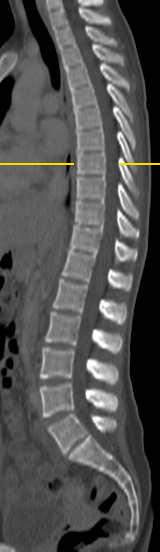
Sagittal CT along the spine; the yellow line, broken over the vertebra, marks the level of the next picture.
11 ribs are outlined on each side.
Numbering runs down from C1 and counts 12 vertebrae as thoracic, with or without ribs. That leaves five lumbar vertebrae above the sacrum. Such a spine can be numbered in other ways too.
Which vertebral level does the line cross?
The slice is at T8.
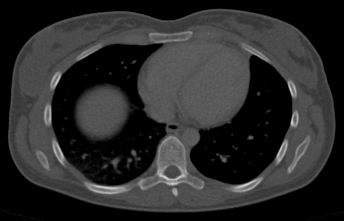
Axial CT, bone window.
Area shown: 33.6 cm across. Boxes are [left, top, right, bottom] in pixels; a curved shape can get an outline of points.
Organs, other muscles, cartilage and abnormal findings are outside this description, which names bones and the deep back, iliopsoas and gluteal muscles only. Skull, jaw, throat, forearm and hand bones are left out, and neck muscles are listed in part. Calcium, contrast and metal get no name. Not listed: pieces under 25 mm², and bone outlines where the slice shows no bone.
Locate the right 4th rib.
At [77, 45, 100, 59].
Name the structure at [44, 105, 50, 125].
Right 6th rib.
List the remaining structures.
Left 8th rib: [226, 177, 262, 192]
Part of T7: [172, 188, 176, 195]
Left deep back muscles: [180, 185, 217, 202]
Left 7th rib: [275, 140, 287, 164]
Left 5th rib: [288, 80, 296, 98]
Left 4th rib: [243, 45, 270, 62]
Sternum: [150, 31, 191, 42]
Right scapula: [36, 151, 48, 168]
Right 7th rib: [52, 140, 65, 167]
Right 5th rib: [51, 73, 60, 89]
Left scapula: [288, 137, 309, 172]
Right deep back muscles: [134, 185, 171, 202]
Left 6th rib: [291, 111, 297, 127]
T8 vertebra: [140, 136, 203, 189]
Right 8th rib: outline 143,178 145,179 140,186 134,185 131,189 116,193 95,192 86,186 86,183 91,183 100,187 122,187 123,185 134,184